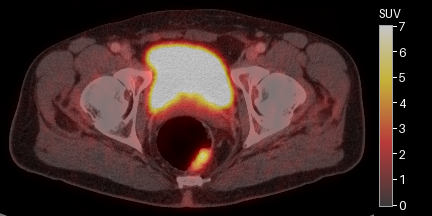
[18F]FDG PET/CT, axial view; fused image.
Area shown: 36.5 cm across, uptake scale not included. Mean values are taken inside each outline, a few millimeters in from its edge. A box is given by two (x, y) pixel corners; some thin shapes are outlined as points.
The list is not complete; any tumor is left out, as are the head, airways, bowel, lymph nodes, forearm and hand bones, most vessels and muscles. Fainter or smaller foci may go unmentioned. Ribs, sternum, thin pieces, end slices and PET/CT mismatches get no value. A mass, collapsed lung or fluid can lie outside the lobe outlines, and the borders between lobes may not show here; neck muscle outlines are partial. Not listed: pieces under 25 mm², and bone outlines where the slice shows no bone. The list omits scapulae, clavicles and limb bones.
Pelvic level.
Left iliac or femoral artery: (255, 43)-(265, 51). The right iliac or femoral artery is at (111, 43)-(119, 51). Left iliac or femoral vein at (246, 46)-(256, 60). Right iliac or femoral vein: (120, 44)-(133, 59). The left gluteus maximus is at (215, 129)-(339, 188), SUVmean 0.7. Right gluteus maximus (40, 137)-(165, 190): SUVmean 0.5. Right gluteus medius (35, 77)-(70, 136): SUVmean 0.7. Left gluteus minimus at (311, 66)-(321, 80). Right gluteus minimus: outline (63, 89) (65, 89) (65, 100) (68, 106) (87, 126) (77, 125) (61, 113) (58, 98). Left iliopsoas (260, 41)-(296, 68): SUVmean 0.8. Right iliopsoas (80, 44)-(117, 68): SUVmean 0.8. Left hip bone, outline (251, 66) (267, 70) (267, 77) (257, 88) (251, 89) (251, 100) (256, 101) (265, 114) (288, 118) (288, 123) (246, 146) (248, 107) (242, 89) (232, 80) (231, 69), SUVmean 1.0. The right hip bone is at (95, 69)-(151, 149), SUVmean 1.0. Coccyx or lowest sacrum: (177, 177)-(204, 186).
There is also increased uptake at (146, 44)-(232, 112) and (194, 151)-(207, 165) (brightest of these: peak above SUV 7, the top of the scale).